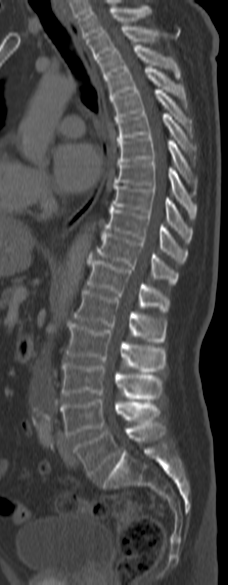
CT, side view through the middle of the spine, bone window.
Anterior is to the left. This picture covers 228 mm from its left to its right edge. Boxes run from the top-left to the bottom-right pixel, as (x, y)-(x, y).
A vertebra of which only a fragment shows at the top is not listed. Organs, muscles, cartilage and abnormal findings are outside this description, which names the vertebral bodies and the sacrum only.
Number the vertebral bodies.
Vertebral levels from the top down:
C7: (71, 0)-(89, 14) (only partly shown)
T1: (79, 15)-(99, 34)
T2: (89, 33)-(112, 54)
T3: (99, 53)-(122, 74)
T4: (107, 72)-(133, 94)
T5: (113, 93)-(142, 116)
T6: (118, 116)-(148, 137)
T7: (120, 139)-(154, 161)
T8: (118, 165)-(154, 185)
T9: (115, 186)-(153, 212)
T10: (109, 211)-(148, 239)
T11: (100, 234)-(140, 264)
T12: (89, 261)-(128, 291)
L1: (76, 292)-(116, 323)
L2: (69, 325)-(111, 356)
L3: (63, 366)-(103, 392)
L4: (63, 401)-(103, 434)
L5: (76, 432)-(116, 471)
Sacrum and coccyx: (104, 447)-(190, 569)